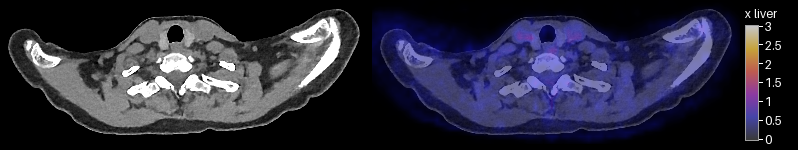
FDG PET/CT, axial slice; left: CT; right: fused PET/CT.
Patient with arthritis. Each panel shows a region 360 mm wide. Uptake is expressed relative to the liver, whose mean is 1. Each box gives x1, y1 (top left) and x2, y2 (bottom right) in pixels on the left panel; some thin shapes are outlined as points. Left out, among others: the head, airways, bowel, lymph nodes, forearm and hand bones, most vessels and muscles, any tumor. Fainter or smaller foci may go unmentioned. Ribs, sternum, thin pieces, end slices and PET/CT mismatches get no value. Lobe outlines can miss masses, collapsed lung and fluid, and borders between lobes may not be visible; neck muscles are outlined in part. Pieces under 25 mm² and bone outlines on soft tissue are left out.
The slice passes through the thoracic inlet.
[{"structure": "left thyroid lobe", "location": "x1=184 y1=31 x2=194 y2=45"}, {"structure": "right thyroid lobe", "location": "x1=159 y1=29 x2=167 y2=48"}, {"structure": "left deep back muscles", "location": "x1=184 y1=93 x2=211 y2=116", "uptake": "mean uptake 0.3 times the liver's"}, {"structure": "right deep back muscles", "location": "x1=146 y1=92 x2=174 y2=116", "uptake": "mean uptake 0.3 times the liver's"}, {"structure": "left clavicle", "location": "x1=288 y1=20 x2=330 y2=42", "uptake": "mean uptake 0.4 times the liver's"}, {"structure": "right clavicle", "location": "x1=32 y1=43 x2=65 y2=65", "uptake": "mean uptake 0.5 times the liver's"}, {"structure": "left scapula", "location": "outline 331,19 338,20 347,31 343,53 306,87 293,93 330,48 333,41"}, {"structure": "right scapula", "location": "x1=24 y1=40 x2=31 y2=54"}, {"structure": "vertebrae (parts of two levels)", "location": "x1=160 y1=53 x2=191 y2=71 and x1=184 y1=75 x2=211 y2=92 and x1=143 y1=76 x2=173 y2=95 and x1=158 y1=83 x2=169 y2=88", "uptake": "mean uptake 0.5 times the liver's"}, {"structure": "right ribs", "location": "x1=123 y1=66 x2=140 y2=75 and x1=126 y1=80 x2=150 y2=94"}, {"structure": "left ribs", "location": "x1=218 y1=61 x2=233 y2=69 and x1=198 y1=74 x2=236 y2=91"}]